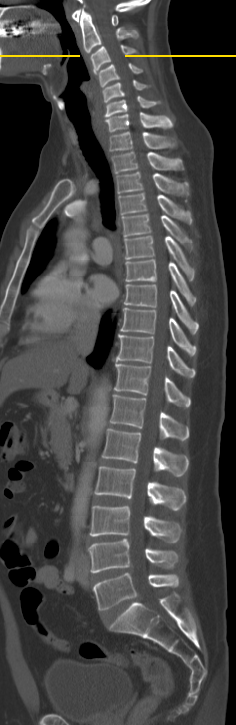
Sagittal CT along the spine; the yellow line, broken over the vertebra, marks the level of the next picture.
The line crosses the C3 vertebral body.
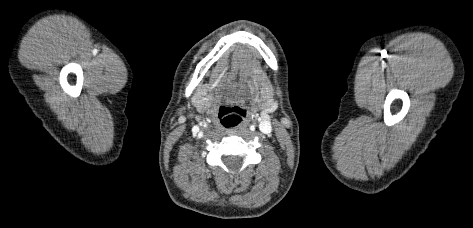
Axial CT, soft-tissue window.
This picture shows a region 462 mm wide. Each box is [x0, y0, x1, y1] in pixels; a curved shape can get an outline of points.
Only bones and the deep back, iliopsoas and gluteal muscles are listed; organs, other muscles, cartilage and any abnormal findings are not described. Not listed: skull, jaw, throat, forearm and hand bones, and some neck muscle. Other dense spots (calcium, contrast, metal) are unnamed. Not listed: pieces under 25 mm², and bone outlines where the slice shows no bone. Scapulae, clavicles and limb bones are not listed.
C3 at [206, 136, 260, 170].